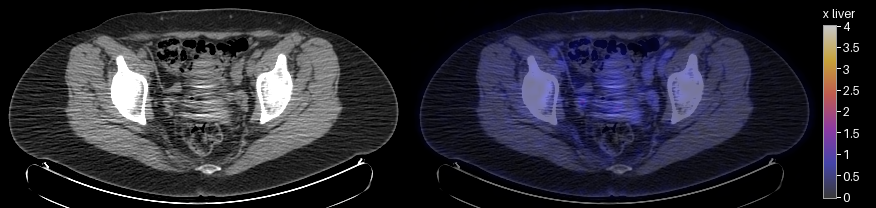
FDG PET/CT, axial view; CT on the left, PET fused with CT on the right.
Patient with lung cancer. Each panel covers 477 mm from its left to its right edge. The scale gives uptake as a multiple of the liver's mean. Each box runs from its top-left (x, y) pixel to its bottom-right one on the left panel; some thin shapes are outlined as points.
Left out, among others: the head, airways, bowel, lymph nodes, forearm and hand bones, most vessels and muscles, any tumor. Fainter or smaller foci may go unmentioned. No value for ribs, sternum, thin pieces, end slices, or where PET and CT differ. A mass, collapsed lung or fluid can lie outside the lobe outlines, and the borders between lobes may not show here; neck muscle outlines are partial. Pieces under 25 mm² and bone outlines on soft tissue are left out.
Pelvis.
Left external iliac artery at (252, 51) to (260, 58). The right external iliac artery is at (138, 50) to (146, 58). Left external iliac or femoral vein at (246, 59) to (254, 75). The right external iliac or femoral vein is at (146, 60) to (154, 71). Left gluteus maximus outline (332, 95) (337, 102) (338, 111) (331, 124) (320, 134) (251, 168) (236, 173) (229, 171) (229, 167) (253, 143): mean uptake 0.2 times the liver's. Right gluteus maximus outline (72, 101) (88, 115) (153, 144) (176, 161) (180, 168) (176, 171) (158, 169) (87, 140) (71, 124) (69, 110): mean uptake 0.3 times the liver's. The left gluteus medius is at (299, 47) to (335, 109), mean uptake 0.3 times the liver's. Right gluteus medius (66, 57) to (98, 116): mean uptake 0.3 times the liver's. Left gluteus minimus (290, 51) to (308, 107): mean uptake 0.3 times the liver's. The right gluteus minimus is at (91, 57) to (117, 114), mean uptake 0.4 times the liver's. Left iliopsoas, (253, 36) to (294, 72), mean uptake 0.3 times the liver's. Right iliopsoas, (105, 42) to (147, 74), mean uptake 0.4 times the liver's. The left ilium and acetabulum are at (257, 55) to (291, 123), mean uptake 0.4 times the liver's. The right ilium and acetabulum are at (111, 57) to (146, 123), mean uptake 0.5 times the liver's. Coccyx or lowest sacrum at (199, 165) to (215, 173).